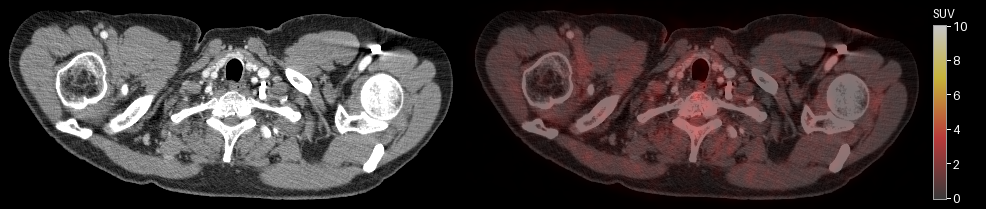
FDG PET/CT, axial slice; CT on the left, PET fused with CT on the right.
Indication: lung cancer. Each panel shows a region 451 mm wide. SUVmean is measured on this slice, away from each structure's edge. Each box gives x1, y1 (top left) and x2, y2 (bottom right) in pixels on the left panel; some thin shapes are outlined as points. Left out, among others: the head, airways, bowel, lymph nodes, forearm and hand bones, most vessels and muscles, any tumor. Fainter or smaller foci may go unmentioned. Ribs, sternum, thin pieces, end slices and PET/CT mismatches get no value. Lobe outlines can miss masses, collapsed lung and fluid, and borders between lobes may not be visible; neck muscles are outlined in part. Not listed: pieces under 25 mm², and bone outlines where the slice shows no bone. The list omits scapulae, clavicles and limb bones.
Level of the thoracic inlet.
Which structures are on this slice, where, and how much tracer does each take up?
Outlined structures:
Left deep back muscles: x1=237 y1=132 x2=269 y2=162; SUVmean 1.2
Right deep back muscles: x1=190 y1=130 x2=222 y2=159; SUVmean 1.1
Vertebrae (parts of two levels): x1=213 y1=92 x2=250 y2=115 and outline 210,118 228,127 238,126 250,119 255,121 255,125 240,132 235,139 229,162 223,160 227,146 225,136 207,123 and x1=262 y1=127 x2=269 y2=135; SUVmean 1.9
Right rib: x1=171 y1=103 x2=209 y2=122
Left rib: x1=276 y1=107 x2=299 y2=120